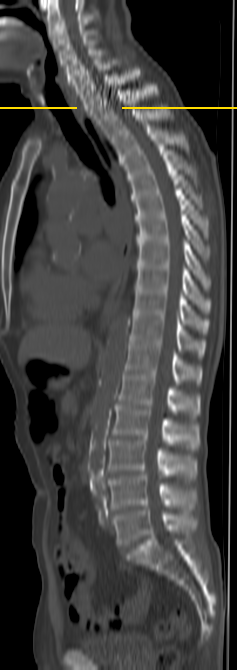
The yellow line on this side view shows where the following axial slice lies.
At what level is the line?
Level: T1.
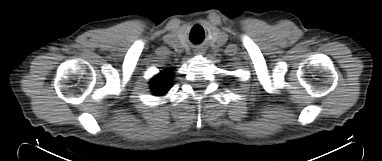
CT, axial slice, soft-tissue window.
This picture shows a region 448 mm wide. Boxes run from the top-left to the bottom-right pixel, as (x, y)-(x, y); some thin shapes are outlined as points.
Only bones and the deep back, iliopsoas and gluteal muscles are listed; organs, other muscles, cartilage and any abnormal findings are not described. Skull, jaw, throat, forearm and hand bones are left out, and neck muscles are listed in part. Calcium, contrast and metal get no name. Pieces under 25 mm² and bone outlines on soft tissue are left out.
Labeled structures:
- Part of C7: (190, 55)-(207, 62)
- T1 vertebra: (186, 63)-(213, 80) and (206, 90)-(212, 93)
- Part of T2: (172, 85)-(191, 104) and (214, 93)-(228, 103) and (207, 85)-(216, 90) and (197, 116)-(200, 127)
- Left 1st rib: (215, 68)-(248, 80)
- Left 2nd rib: (227, 93)-(239, 99)
- Right 1st rib: (144, 67)-(158, 78) and (178, 64)-(185, 73)
- Right 2nd rib: outline (176, 85) (178, 87) (172, 97) (162, 103) (147, 104) (140, 97) (141, 95) (163, 96)
- Left clavicle: outline (245, 38) (258, 48) (278, 93) (269, 92) (260, 82)
- Right clavicle: (120, 41)-(141, 92)
- Left humerus: (296, 54)-(337, 97)
- Right humerus: (54, 59)-(95, 103)
- Left scapula: (271, 63)-(301, 93) and (300, 105)-(321, 122)
- Right scapula: (88, 66)-(119, 100) and (78, 112)-(98, 132)
- Left deep back muscles: (203, 98)-(224, 124)
- Right deep back muscles: (171, 99)-(195, 125)